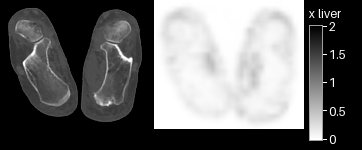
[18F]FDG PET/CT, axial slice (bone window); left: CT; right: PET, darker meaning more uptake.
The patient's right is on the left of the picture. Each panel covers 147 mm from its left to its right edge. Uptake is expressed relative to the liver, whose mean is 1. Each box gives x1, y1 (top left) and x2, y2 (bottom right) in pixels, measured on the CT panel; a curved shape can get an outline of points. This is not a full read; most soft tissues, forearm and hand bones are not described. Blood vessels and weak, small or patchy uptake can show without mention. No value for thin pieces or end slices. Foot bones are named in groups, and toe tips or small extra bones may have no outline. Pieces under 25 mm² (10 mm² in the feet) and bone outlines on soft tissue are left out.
Ankle or foot level.
| Structure | Location | Uptake |
|---|---|---|
| left tarsal bones | x1=93 y1=20 x2=133 y2=106 | mean uptake 0.1 times the liver's |
| right tarsal bones | x1=16 y1=20 x2=70 y2=106 | mean uptake 0.1 times the liver's |